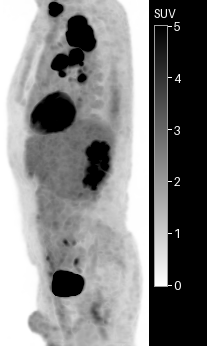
MIP of an FDG PET scan, lateral view, front of the body on the left, shoulders to thighs, in inverted gray scale.
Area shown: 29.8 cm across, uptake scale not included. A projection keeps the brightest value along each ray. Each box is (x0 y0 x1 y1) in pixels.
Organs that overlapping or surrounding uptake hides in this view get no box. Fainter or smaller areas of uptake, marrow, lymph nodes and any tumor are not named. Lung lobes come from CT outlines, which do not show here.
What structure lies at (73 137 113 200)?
Kidney region, peak above SUV 5, the top of the scale.
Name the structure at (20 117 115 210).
Liver, projected value about SUV 2.7.
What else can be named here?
Heart: (23 85 80 138); peak above SUV 5, the top of the scale
Urinary bladder: (49 268 84 300); peak above SUV 5, the top of the scale
An area of increased uptake lies at the level of the chest, covering (65 14 95 52); peak above SUV 5, the top of the scale. There is a focus of increased uptake at the level of the chest (peak above SUV 5, the top of the scale), at (47 1 63 17). Increased uptake at the level of the chest covers (50 47 84 77) (peak above SUV 5, the top of the scale). Focal uptake at the level of the chest, at (76 72 86 83): peak above SUV 5, the top of the scale.